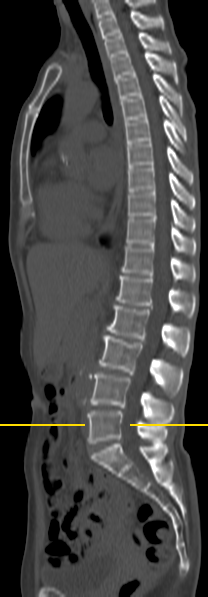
Sagittal CT along the spine; the yellow line, broken over the vertebra, marks the level of the next picture.
Level: L5.
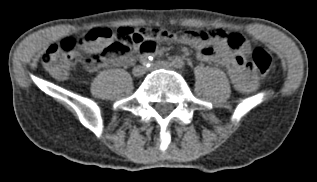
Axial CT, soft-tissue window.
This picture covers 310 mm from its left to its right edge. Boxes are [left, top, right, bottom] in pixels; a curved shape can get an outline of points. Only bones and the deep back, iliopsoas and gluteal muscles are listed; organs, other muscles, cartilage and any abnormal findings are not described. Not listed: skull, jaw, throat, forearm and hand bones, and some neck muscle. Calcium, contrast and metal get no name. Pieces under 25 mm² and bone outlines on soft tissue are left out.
Part of L4 at [161, 134, 170, 148]. L5 vertebra: outline 160,69 176,72 197,100 211,104 211,108 194,110 190,122 184,122 179,113 175,114 163,129 163,136 160,123 151,114 141,116 114,107 117,101 133,95 151,72. The left ilium is at outline 260,92 265,94 262,100 244,113 237,122 232,120 237,104 244,98. Right ilium at outline 31,74 94,101 102,120 99,136 81,122 70,103 41,90. Left deep back muscles at [172, 123, 228, 159]. Right deep back muscles: [106, 118, 159, 160]. Right gluteus medius: [60, 101, 73, 111]. Left psoas at [194, 66, 228, 100]. Right psoas: [91, 68, 133, 99].